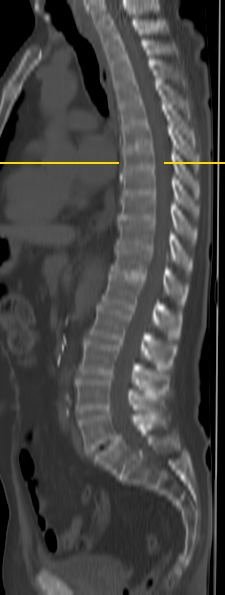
The yellow line on this side view shows where the following axial slice lies.
The line crosses the T8 vertebral body.
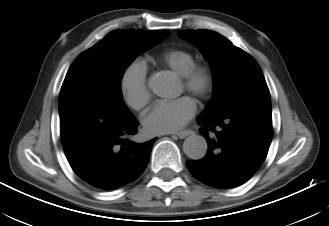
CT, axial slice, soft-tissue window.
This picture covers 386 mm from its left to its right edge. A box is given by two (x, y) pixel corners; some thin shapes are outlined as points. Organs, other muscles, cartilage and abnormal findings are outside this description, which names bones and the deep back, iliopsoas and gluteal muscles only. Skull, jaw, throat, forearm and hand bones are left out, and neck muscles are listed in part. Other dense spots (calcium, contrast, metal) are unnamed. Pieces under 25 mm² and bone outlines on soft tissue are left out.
On this slice:
- Part of T7: (166, 198)-(169, 204)
- T8 vertebra: (152, 141)-(181, 171) and (146, 178)-(186, 190)
- Left 4th rib: (236, 41)-(247, 51)
- Left 5th rib: (265, 75)-(277, 98)
- Left 6th rib: (272, 111)-(279, 131)
- Left 7th rib: (266, 143)-(277, 166)
- Left 8th rib: outline (252, 179) (256, 180) (255, 182) (243, 193) (237, 195) (224, 194)
- Right 4th rib: (87, 36)-(97, 46)
- Right 5th rib: (53, 67)-(66, 94)
- Right 6th rib: (51, 115)-(59, 143)
- Right 7th rib: (58, 154)-(74, 182)
- Right 8th rib: (100, 190)-(124, 199)
- Sternum: (147, 17)-(182, 29)
- Left scapula: (277, 138)-(305, 163)
- Right scapula: (25, 149)-(55, 174)
- Left deep back muscles: (172, 189)-(203, 202)
- Right deep back muscles: (131, 188)-(162, 202)